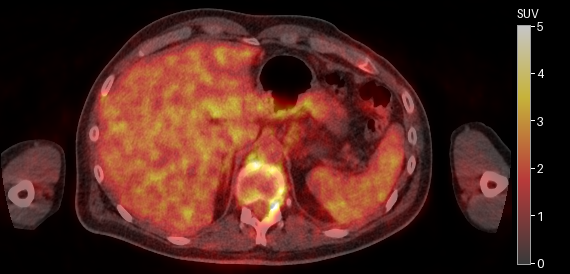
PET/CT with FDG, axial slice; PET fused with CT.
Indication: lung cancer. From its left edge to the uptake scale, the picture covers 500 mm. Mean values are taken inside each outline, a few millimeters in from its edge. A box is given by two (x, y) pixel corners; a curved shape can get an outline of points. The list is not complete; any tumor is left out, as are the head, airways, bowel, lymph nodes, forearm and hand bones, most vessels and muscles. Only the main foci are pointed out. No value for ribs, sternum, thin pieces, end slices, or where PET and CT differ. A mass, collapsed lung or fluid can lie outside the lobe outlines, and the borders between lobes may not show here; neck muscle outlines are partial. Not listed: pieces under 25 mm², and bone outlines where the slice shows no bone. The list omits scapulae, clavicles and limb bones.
Abdomen.
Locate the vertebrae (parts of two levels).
Outline (254, 162) (273, 165) (282, 176) (282, 200) (274, 199) (279, 204) (280, 227) (278, 216) (269, 213) (275, 206) (271, 199) (278, 189) (275, 187) (278, 184) (277, 178) (270, 172) (260, 170) (238, 177) (246, 165) and (240, 207)-(250, 227) and outline (248, 216) (260, 222) (269, 216) (279, 219) (263, 233) (265, 244) (255, 243) (257, 230) (243, 221).
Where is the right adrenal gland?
At (220, 153)-(233, 183).
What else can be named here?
Aorta: (257, 141)-(282, 163); SUVmean 1.9
Stomach: (255, 53)-(347, 133) and (309, 145)-(325, 155); SUVmean 0.8
Liver: (100, 39)-(270, 234); SUVmean 2.3
Spleen: (306, 124)-(405, 223); SUVmean 2.3
Inferior vena cava: (224, 142)-(237, 150)
Left ribs: (359, 55)-(374, 70) and (401, 91)-(413, 110) and (409, 127)-(416, 143) and (408, 156)-(414, 172) and (388, 190)-(396, 209) and (326, 230)-(348, 237)
Right ribs: (101, 74)-(113, 93) and (91, 125)-(97, 140) and (94, 165)-(102, 181) and (117, 205)-(130, 220) and (167, 238)-(188, 244)
Left deep back muscles: (268, 221)-(322, 249); SUVmean 0.8
Portal and splenic vein: (200, 111)-(207, 120)
Right deep back muscles: (203, 221)-(254, 247); SUVmean 0.9
There is a focus of increased uptake at the edge of the spine (peak above SUV 5, the top of the scale), at (270, 201)-(279, 212). Focal uptake at the edge of the spine, at (253, 160)-(259, 168): peak SUV 4.7 in this picture. At the edge of a vertebra, degenerative change or muscle can take up FDG; infection, inflammation or a tumor can look the same.